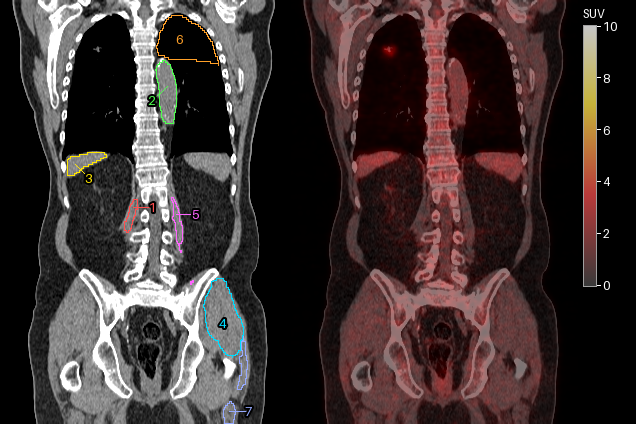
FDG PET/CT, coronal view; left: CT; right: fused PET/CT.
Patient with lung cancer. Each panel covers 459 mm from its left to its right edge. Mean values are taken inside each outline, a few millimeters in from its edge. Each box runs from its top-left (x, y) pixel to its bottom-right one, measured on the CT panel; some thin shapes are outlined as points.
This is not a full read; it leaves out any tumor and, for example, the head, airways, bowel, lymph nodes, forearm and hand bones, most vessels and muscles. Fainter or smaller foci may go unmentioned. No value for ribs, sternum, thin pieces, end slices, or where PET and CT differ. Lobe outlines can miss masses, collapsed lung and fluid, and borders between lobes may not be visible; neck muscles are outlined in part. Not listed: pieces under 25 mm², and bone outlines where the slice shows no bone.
The plane lies in the back part of the trunk.
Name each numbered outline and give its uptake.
1: right psoas
2: aorta, SUVmean 1.8
3: liver, SUVmean 2.4
4: left gluteus medius, SUVmean 1.0
5: left iliopsoas, SUVmean 0.9
6: left upper lobe, SUVmean 0.4
7: left gluteus maximus, SUVmean 0.9
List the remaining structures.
Left lower lobe: (168, 60) to (231, 155); SUVmean 0.5
Right lower lobe: (63, 60) to (135, 160); SUVmean 0.5
Right upper lobe: (74, 15) to (133, 74); SUVmean 0.5
Spleen: (183, 152) to (231, 181); SUVmean 2.2
Right gluteus maximus: (71, 413) to (81, 423) and (51, 340) to (57, 354)
Right gluteus medius: (53, 276) to (92, 363); SUVmean 1.2
Left gluteus minimus: (205, 338) to (212, 344)
Right gluteus minimus: (81, 345) to (90, 355)
Left hip bone: outline (209, 268) (215, 268) (217, 275) (206, 287) (196, 310) (196, 322) (198, 323) (196, 335) (202, 347) (202, 354) (195, 368) (196, 378) (184, 397) (172, 399) (171, 388) (176, 384) (180, 376) (180, 360) (182, 359) (183, 347) (189, 335) (189, 330) (186, 326) (180, 324) (177, 318) (178, 313) (186, 289) (190, 293) (199, 278); SUVmean 1.4
Right ilium, acetabulum and ischium: outline (82, 268) (89, 270) (100, 281) (107, 293) (110, 295) (113, 293) (118, 318) (109, 330) (109, 340) (117, 358) (118, 374) (123, 384) (131, 390) (129, 397) (126, 399) (125, 397) (119, 397) (117, 393) (110, 389) (110, 386) (105, 382) (104, 371) (98, 367) (93, 359) (93, 349) (100, 337) (100, 308) (91, 289) (79, 275); SUVmean 1.4
Sacrum: (114, 287) to (182, 316); SUVmean 1.5
Right clavicle: (76, 0) to (89, 5)
Left femur: (223, 358) to (234, 380)
Right femur: (60, 360) to (80, 393); SUVmean 0.5
Left humerus: (216, 0) to (245, 10); SUVmean 0.7
Right humerus: (38, 0) to (57, 14); SUVmean 0.6
Left scapula: (214, 2) to (234, 23) and (238, 69) to (242, 89) and (200, 0) to (209, 5); SUVmean 1.5
Right scapula: outline (74, 0) (81, 6) (81, 10) (78, 16) (65, 24) (59, 38) (54, 66) (54, 87) (57, 94) (57, 104) (54, 108) (51, 104) (47, 82) (48, 47) (51, 35) (49, 15) (58, 6) (63, 4) (69, 6); SUVmean 1.1
Vertebrae (parts of 18 levels): (150, 0) to (157, 3) and (119, 0) to (139, 10) and (151, 0) to (171, 12) and (132, 11) to (155, 31) and (133, 32) to (153, 44) and (135, 47) to (153, 59) and (135, 60) to (153, 72) and (136, 73) to (154, 87) and (136, 88) to (154, 102) and (134, 103) to (156, 117) and (134, 118) to (158, 132) and (132, 133) to (162, 147) and (135, 150) to (165, 166) and (136, 167) to (167, 187) and (141, 188) to (151, 202) and (154, 188) to (167, 205) and (162, 208) to (167, 220) and (140, 210) to (148, 220) and (129, 227) to (149, 243) and (162, 231) to (171, 243) and (126, 246) to (147, 262) and (160, 250) to (173, 264) and (124, 265) to (142, 280) and (160, 266) to (175, 286) and (138, 280) to (159, 288); SUVmean 2.2
Right ribs: (118, 11) to (128, 18) and (91, 15) to (104, 22) and (129, 30) to (132, 35) and (76, 34) to (81, 40) and (69, 51) to (74, 59) and (66, 64) to (71, 70) and (63, 77) to (68, 85) and (63, 90) to (66, 100) and (62, 111) to (66, 119) and (60, 131) to (64, 143) and (60, 161) to (64, 172) and (65, 197) to (68, 207)
Left ribs: (161, 13) to (167, 20) and (188, 13) to (199, 20) and (207, 28) to (212, 35) and (215, 43) to (220, 50) and (219, 54) to (224, 63) and (222, 69) to (226, 78) and (225, 84) to (229, 93) and (227, 101) to (231, 112) and (230, 126) to (233, 136) and (230, 154) to (234, 164) and (232, 184) to (234, 194)
A focus of increased uptake lies in the right lung field, in or next to the right upper lobe, at (94, 49) to (100, 53); peak SUV 3.6 in this picture.